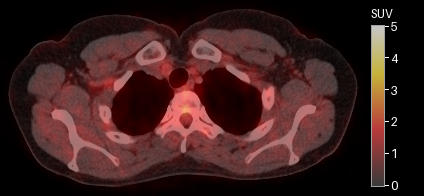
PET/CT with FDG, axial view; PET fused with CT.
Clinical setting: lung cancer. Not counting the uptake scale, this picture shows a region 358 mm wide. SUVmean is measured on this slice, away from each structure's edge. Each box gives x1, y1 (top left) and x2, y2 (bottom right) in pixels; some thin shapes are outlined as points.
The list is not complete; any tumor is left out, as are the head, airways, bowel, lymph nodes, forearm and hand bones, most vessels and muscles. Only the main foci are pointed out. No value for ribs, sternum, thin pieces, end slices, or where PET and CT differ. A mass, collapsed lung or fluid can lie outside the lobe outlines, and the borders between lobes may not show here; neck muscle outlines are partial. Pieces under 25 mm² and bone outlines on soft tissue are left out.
The slice passes through the thoracic inlet.
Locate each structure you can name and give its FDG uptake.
Left upper lobe, x1=196 y1=70 x2=260 y2=132, SUVmean 0.4. The right upper lobe is at x1=113 y1=73 x2=172 y2=133, SUVmean 0.5. Left deep back muscles x1=188 y1=133 x2=215 y2=153: SUVmean 0.9. Right deep back muscles x1=153 y1=131 x2=179 y2=153: SUVmean 0.8. Left clavicle x1=193 y1=40 x2=222 y2=61: SUVmean 0.6. Right clavicle x1=134 y1=42 x2=164 y2=64: SUVmean 0.8. Left scapula: outline 306,104 315,108 298,124 292,142 293,151 298,157 295,162 290,162 290,150 284,143 269,145 249,159 260,148 285,134 296,111. The right scapula is at outline 59,108 69,112 81,137 114,156 119,164 95,148 82,146 75,156 77,168 69,167 73,150 68,129 52,115, SUVmean 0.9. The vertebrae (parts of two levels) are at x1=173 y1=91 x2=199 y2=107 and outline 176,110 198,110 199,121 209,125 215,136 210,138 199,129 187,133 171,129 160,136 157,130 173,118 and x1=180 y1=139 x2=184 y2=150. Right ribs: x1=114 y1=71 x2=132 y2=90 and x1=100 y1=107 x2=110 y2=122 and x1=161 y1=107 x2=171 y2=122 and x1=107 y1=133 x2=133 y2=142. Left ribs at x1=227 y1=67 x2=249 y2=82 and x1=262 y1=88 x2=273 y2=109 and x1=200 y1=107 x2=223 y2=133 and x1=245 y1=120 x2=272 y2=139.